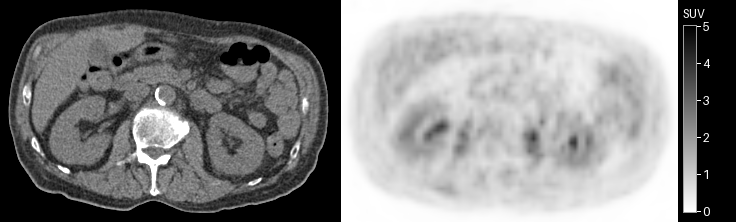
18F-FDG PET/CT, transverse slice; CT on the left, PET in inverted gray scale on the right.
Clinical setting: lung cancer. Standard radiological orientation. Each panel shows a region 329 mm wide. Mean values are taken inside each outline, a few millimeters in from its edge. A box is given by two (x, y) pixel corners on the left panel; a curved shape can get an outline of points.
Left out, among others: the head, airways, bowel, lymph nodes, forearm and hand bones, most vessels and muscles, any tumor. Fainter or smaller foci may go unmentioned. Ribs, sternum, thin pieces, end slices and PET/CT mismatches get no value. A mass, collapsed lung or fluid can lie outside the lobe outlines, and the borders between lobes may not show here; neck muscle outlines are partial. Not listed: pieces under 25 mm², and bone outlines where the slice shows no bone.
Abdomen.
The gallbladder is at (89, 40)-(110, 65), mean SUV 1.6. Left kidney, (208, 112)-(264, 173), mean SUV 1.8. Right kidney, (49, 95)-(108, 164), mean SUV 1.8. Liver outline (134, 26) (142, 31) (143, 39) (128, 50) (111, 53) (108, 45) (100, 39) (91, 42) (88, 61) (76, 87) (57, 105) (45, 127) (37, 130) (32, 122) (35, 85) (55, 48) (83, 32) (123, 31): mean SUV 1.3. The pancreas is at (134, 65)-(176, 82), mean SUV 1.1. Stomach with its contents: (141, 45)-(173, 57). Aorta (155, 85)-(174, 102): mean SUV 1.4. IVC, (124, 83)-(150, 101), mean SUV 1.1. Left paraspinal muscles, (160, 166)-(222, 201), mean SUV 1.0. Right paraspinal muscles, (83, 166)-(148, 196), mean SUV 1.1. Left psoas muscle (183, 126)-(200, 161): mean SUV 2.7. The right psoas muscle is at (112, 123)-(128, 156), mean SUV 2.4. Vertebra, (132, 109)-(183, 147) and outline (138, 149) (152, 160) (168, 155) (167, 162) (158, 164) (156, 168) (154, 177) (156, 194) (151, 193) (151, 166) (147, 162) (138, 161) (136, 154) (134, 156), mean SUV 1.4. Right ribs: (23, 86)-(31, 104) and (32, 137)-(39, 151) and (58, 166)-(68, 171). Left ribs: (291, 141)-(299, 156) and (250, 178)-(260, 185).